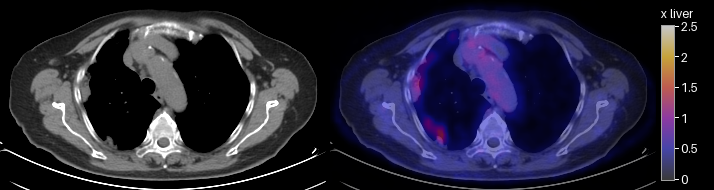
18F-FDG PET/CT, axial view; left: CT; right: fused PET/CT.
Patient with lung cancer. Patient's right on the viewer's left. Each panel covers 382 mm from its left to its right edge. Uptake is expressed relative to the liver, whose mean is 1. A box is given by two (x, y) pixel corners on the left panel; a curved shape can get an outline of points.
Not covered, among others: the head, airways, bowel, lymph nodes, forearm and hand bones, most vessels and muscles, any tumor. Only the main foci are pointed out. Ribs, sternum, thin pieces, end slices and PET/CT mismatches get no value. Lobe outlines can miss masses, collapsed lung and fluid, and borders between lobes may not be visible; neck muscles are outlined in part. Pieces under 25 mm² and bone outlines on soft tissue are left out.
The slice passes through the chest.
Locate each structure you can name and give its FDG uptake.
Left lower lobe (176, 119)-(235, 151): mean uptake 0.2 times the liver's. The left upper lobe is at (178, 37)-(249, 125), mean uptake 0.2 times the liver's. The aorta is at (150, 58)-(185, 110), mean uptake 0.7 times the liver's. Left deep back muscles: (168, 153)-(189, 165). Right deep back muscles at (137, 153)-(161, 166). Left scapula at outline (272, 100) (277, 101) (277, 104) (269, 108) (265, 123) (258, 130) (250, 134) (238, 146) (235, 153) (227, 155) (226, 153) (231, 148) (264, 121) (267, 115) (267, 102). Right scapula at outline (53, 102) (63, 103) (64, 120) (67, 125) (85, 139) (96, 151) (102, 152) (105, 158) (94, 156) (91, 153) (89, 145) (65, 125) (62, 119) (62, 111) (53, 106). Sternum: (145, 23)-(192, 40). Vertebrae (parts of two levels): (150, 113)-(175, 132) and (136, 132)-(183, 157). Right ribs: (91, 34)-(112, 61) and (77, 70)-(83, 82) and (75, 89)-(80, 103) and (83, 115)-(97, 139) and (145, 133)-(149, 142). Left ribs: (226, 38)-(241, 66) and (250, 84)-(254, 95) and (246, 101)-(252, 115) and (228, 125)-(240, 143) and (176, 132)-(182, 144).